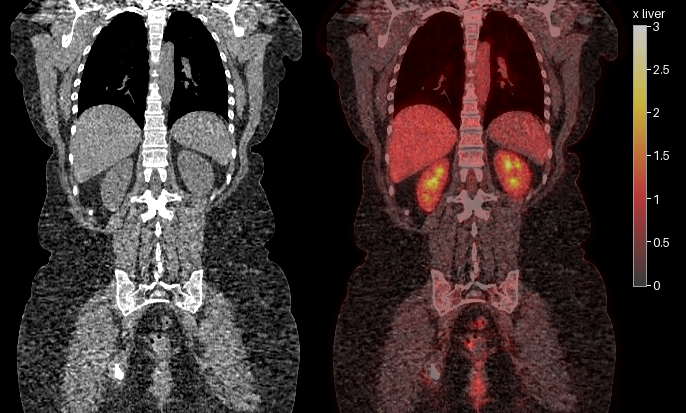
FDG PET/CT, coronal slice; CT on the left, PET fused with CT on the right.
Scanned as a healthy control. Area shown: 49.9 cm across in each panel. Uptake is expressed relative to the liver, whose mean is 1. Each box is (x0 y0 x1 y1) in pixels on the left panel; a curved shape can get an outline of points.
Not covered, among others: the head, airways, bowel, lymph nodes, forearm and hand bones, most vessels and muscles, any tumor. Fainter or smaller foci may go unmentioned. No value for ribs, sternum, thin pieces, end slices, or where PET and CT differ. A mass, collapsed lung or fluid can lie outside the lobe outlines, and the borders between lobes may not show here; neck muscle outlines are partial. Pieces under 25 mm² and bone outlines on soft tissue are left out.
The plane lies in the back part of the trunk.
| Structure | Location | Uptake |
|---|---|---|
| left kidney | (177 151 213 195) | mean uptake 1.4 times the liver's |
| right kidney | (100 160 132 211) | mean uptake 1.4 times the liver's |
| liver | (71 105 139 184) | mean uptake on this slice 1.0 times the whole liver's mean |
| left lower lobe | (168 53 228 128) | mean uptake 0.3 times the liver's |
| right lower lobe | (77 51 148 129) | mean uptake 0.3 times the liver's |
| left upper lobe | (164 13 221 68) | mean uptake 0.3 times the liver's |
| right upper lobe | (91 13 146 55) | mean uptake 0.2 times the liver's |
| spleen | (172 113 230 166) | mean uptake 0.7 times the liver's |
| aorta | (160 44 174 106) | mean uptake 0.8 times the liver's |
| pulmonary artery | (185 60 189 69) | - |
| left deep back muscles | (162 204 201 282) | mean uptake 0.2 times the liver's |
| right deep back muscles | (115 212 156 282) | mean uptake 0.2 times the liver's |
| left gluteus maximus | (200 290 251 409) | mean uptake 0.2 times the liver's |
| right gluteus maximus | (65 289 115 412) | mean uptake 0.2 times the liver's |
| left gluteus medius | (204 284 207 288) | - |
| right gluteus medius | (108 281 114 296) | - |
| right psoas | (138 180 140 186) | - |
| left ilium | (183 269 201 312) | mean uptake 0.5 times the liver's |
| right ilium | (115 269 133 315) | mean uptake 0.5 times the liver's |
| right ischium | (113 363 123 380) | - |
| sacrum | outline 155,272 159,275 156,283 151,289 146,289 142,296 148,300 155,291 163,291 168,302 147,302 140,307 131,309 130,294 139,289 139,284 149,286 154,283 and outline 160,281 165,284 179,284 181,292 187,294 185,308 176,305 175,294 170,289 164,288 159,283 | mean uptake 0.5 times the liver's |
| left scapula | outline 232,0 238,0 233,18 235,24 243,29 242,36 239,37 234,33 230,16 212,3 223,6 | mean uptake 0.4 times the liver's |
| right scapula | outline 67,0 75,0 80,9 87,9 88,11 87,9 79,15 73,23 71,39 67,46 63,47 62,37 70,33 75,15 and (93 6 99 9) | mean uptake 0.4 times the liver's |
| vertebrae (parts of 15 levels) | (134 0 150 5) and (161 0 176 5) and (143 6 146 8) and (147 10 165 24) and (149 25 162 36) and (150 37 161 47) and (150 48 159 61) and (148 86 159 99) and (145 101 161 113) and (143 116 165 129) and (143 132 166 145) and (141 149 167 166) and (144 168 151 181) and (157 168 165 181) and outline 163,189 180,198 179,200 165,202 166,217 160,216 158,209 155,208 154,216 149,219 149,206 144,201 142,203 131,201 133,196 138,198 142,196 145,190 149,190 150,197 156,201 and (167 209 172 219) and (141 212 147 222) and (155 223 160 235) and (155 243 159 260) and (157 262 161 271) | mean uptake 0.6 times the liver's |
| right ribs | (127 6 145 14) and (106 9 120 18) and (93 28 100 36) and (83 45 89 55) and (77 64 82 72) and (74 79 79 85) and (71 92 76 99) and (72 105 76 112) and (71 126 74 134) and (69 154 72 163) and (73 186 76 195) | - |
| left ribs | (166 12 169 15) and (197 15 206 21) and (212 32 218 41) and (220 53 225 61) and (225 70 229 77) and (228 85 232 91) and (228 98 234 104) and (228 110 232 118) and (229 124 232 131) and (232 149 235 157) and (227 174 229 184) and (211 195 213 200) | - |
On PET there is increased uptake at (189 161 194 169), (194 180 198 182) and (200 164 203 166), in or next to the left kidney (highest among them: peak uptake 2.7 times the liver's mean). On PET there is increased uptake at (111 176 120 184) and (121 170 125 173), in or next to the right kidney (brightest of these: peak uptake 2.4 times the liver's mean).